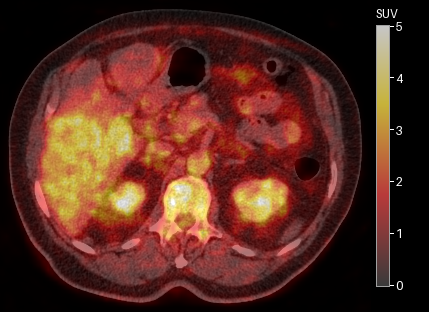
PET/CT with FDG, transverse slice; fused image.
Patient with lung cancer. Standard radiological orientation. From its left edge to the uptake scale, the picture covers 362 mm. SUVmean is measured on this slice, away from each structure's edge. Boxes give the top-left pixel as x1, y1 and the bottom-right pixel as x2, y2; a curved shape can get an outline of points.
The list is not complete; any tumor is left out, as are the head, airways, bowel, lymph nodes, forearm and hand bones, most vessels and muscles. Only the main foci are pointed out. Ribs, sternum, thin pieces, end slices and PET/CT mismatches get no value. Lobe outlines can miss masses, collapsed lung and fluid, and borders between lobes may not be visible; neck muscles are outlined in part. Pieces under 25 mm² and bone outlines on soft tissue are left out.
Abdominal level.
[{"structure": "left adrenal gland", "location": "x1=222 y1=158 x2=245 y2=166"}, {"structure": "right adrenal gland", "location": "x1=139 y1=156 x2=152 y2=162"}, {"structure": "left kidney", "location": "x1=232 y1=179 x2=286 y2=220", "uptake": "SUVmean 3.3, above the liver"}, {"structure": "right kidney", "location": "x1=110 y1=183 x2=145 y2=211", "uptake": "SUVmean 4.2, above the liver"}, {"structure": "liver", "location": "x1=41 y1=42 x2=160 y2=234", "uptake": "SUVmean 2.6"}, {"structure": "pancreas", "location": "x1=176 y1=93 x2=209 y2=120", "uptake": "SUVmean 1.7, below the liver"}, {"structure": "spleen", "location": "x1=278 y1=218 x2=303 y2=243"}, {"structure": "stomach", "location": "x1=147 y1=44 x2=211 y2=103", "uptake": "SUVmean 0.4, well below the liver"}, {"structure": "aorta", "location": "x1=187 y1=150 x2=209 y2=174", "uptake": "SUVmean 2.7, similar to the liver"}, {"structure": "inferior vena cava", "location": "x1=146 y1=143 x2=172 y2=155", "uptake": "SUVmean 2.2, below the liver"}, {"structure": "portal and splenic vein", "location": "x1=170 y1=110 x2=220 y2=134", "uptake": "SUVmean 2.1, below the liver"}, {"structure": "left deep back muscles", "location": "x1=190 y1=241 x2=258 y2=282", "uptake": "SUVmean 1.0"}, {"structure": "right deep back muscles", "location": "x1=101 y1=239 x2=174 y2=280", "uptake": "SUVmean 1.0"}, {"structure": "right psoas", "location": "x1=153 y1=209 x2=157 y2=217"}, {"structure": "vertebrae (parts of two levels)", "location": "x1=150 y1=176 x2=220 y2=246 and x1=175 y1=253 x2=186 y2=266", "uptake": "SUVmean 3.6"}, {"structure": "right ribs", "location": "x1=45 y1=104 x2=54 y2=115 and x1=35 y1=183 x2=49 y2=215 and x1=122 y1=239 x2=138 y2=248 and x1=73 y1=241 x2=94 y2=254"}, {"structure": "left ribs", "location": "x1=329 y1=163 x2=335 y2=198 and x1=276 y1=239 x2=298 y2=255 and x1=232 y1=246 x2=252 y2=255"}]
On PET there is increased uptake at x1=255 y1=197 x2=268 y2=207, in or next to the left kidney (peak above SUV 5, the top of the scale). Increased uptake in or close to the right kidney lies at x1=116 y1=193 x2=132 y2=211; peak above SUV 5, the top of the scale.